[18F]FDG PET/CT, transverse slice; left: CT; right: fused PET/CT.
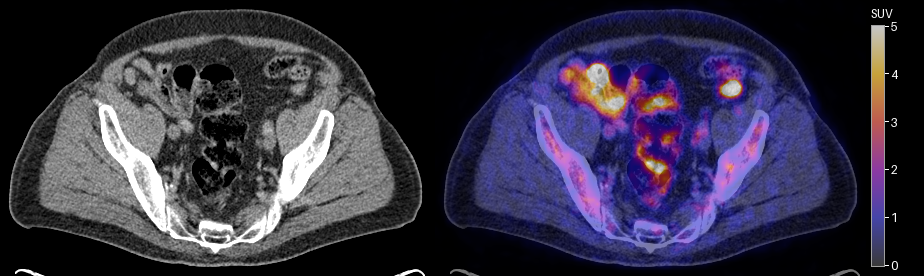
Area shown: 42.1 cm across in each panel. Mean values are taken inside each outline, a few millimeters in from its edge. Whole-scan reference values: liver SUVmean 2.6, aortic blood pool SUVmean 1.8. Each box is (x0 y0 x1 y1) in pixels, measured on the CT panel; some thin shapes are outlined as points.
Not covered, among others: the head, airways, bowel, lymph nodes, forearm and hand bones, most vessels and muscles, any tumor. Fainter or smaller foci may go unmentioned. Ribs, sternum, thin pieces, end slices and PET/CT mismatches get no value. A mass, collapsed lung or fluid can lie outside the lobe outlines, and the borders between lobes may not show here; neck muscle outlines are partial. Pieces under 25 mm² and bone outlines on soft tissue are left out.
Pelvis.
Left iliac artery at (263 120 272 131). Right iliac artery: (179 120 192 131). Left iliac vein: (263 132 275 149). Right iliac vein: (166 124 179 139). Left gluteus maximus, outline 382,184 387,186 389,194 375,208 313,226 278,245 263,246 263,241 280,227 311,209 367,194, SUVmean 0.6. Right gluteus maximus outline 46,180 63,189 122,207 158,227 173,241 173,246 162,246 113,223 49,205 43,197: SUVmean 0.6. The left gluteus medius is at (305 110 385 202), SUVmean 0.6. The right gluteus medius is at (46 107 131 200), SUVmean 0.6. Left gluteus minimus outline 346,109 355,114 344,153 325,173 314,177 314,170 333,145 337,118: SUVmean 0.7. Right gluteus minimus, outline 83,101 95,112 99,136 122,167 122,174 103,162 89,145 80,113, SUVmean 0.7. Left iliopsoas, (276 87 335 148), SUVmean 0.8. Right iliopsoas (97 86 164 153): SUVmean 0.8. Left ilium, outline 322,110 329,110 333,117 324,159 296,196 279,201 278,222 268,231 269,211 280,191 283,158 308,137, SUVmean 1.8. Right ilium, outline 100,104 113,109 124,136 152,161 164,190 164,223 157,225 149,217 132,189 125,167 106,146, SUVmean 1.8. Sacrum outline 166,207 173,209 189,234 196,235 202,221 212,221 232,227 238,237 265,217 264,233 255,242 240,240 213,251 210,246 200,245 195,240 171,236 166,228: SUVmean 1.0.
Further areas of uptake in the abdomen or pelvis: (151 64 189 112), (286 80 305 96), (210 97 232 109) and (211 160 229 172); highest among them: peak above SUV 5, the top of the scale.